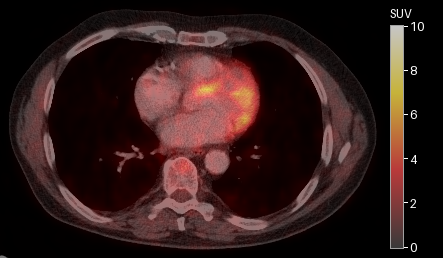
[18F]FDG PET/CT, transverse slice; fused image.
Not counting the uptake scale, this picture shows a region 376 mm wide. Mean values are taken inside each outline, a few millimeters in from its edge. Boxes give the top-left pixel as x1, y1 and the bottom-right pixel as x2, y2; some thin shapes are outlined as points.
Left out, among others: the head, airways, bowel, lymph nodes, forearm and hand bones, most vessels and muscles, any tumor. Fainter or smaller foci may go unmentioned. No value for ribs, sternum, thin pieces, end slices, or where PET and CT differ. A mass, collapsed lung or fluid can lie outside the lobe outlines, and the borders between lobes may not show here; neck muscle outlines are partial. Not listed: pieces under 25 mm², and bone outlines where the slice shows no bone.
Chest.
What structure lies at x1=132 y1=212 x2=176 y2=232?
Right paraspinal muscles, mean SUV 1.1.
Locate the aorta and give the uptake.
At x1=204 y1=150 x2=230 y2=174 and x1=183 y1=91 x2=194 y2=107; mean SUV 1.6.
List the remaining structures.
Middle lobe of the right lung: x1=49 y1=39 x2=159 y2=127; mean SUV 0.4
Heart muscle: outline 226,65 250,68 259,82 260,100 256,114 239,129 235,129 232,122 246,104 246,84 240,78 232,78 217,92 200,87 201,82; mean SUV 4.0
Upper lobe of the left lung: x1=234 y1=42 x2=320 y2=135; mean SUV 0.4
Right ventricle: x1=167 y1=53 x2=226 y2=89; mean SUV 1.6
Lower lobe of the right lung: x1=50 y1=116 x2=163 y2=211; mean SUV 0.6
Right ribs: outline 103,31 111,31 111,35 90,44 73,57 66,57 75,45 and x1=44 y1=79 x2=54 y2=112 and x1=44 y1=135 x2=54 y2=167 and outline 60,187 68,190 84,207 89,208 98,216 111,220 90,220 69,203
Lower lobe of the left lung: x1=212 y1=124 x2=322 y2=217; mean SUV 0.6
Sternum: x1=178 y1=32 x2=208 y2=45
Left paraspinal muscles: x1=187 y1=213 x2=228 y2=235; mean SUV 0.8
Vertebrae (parts of two levels): x1=164 y1=158 x2=197 y2=197 and x1=149 y1=198 x2=213 y2=220 and x1=178 y1=216 x2=183 y2=229; mean SUV 2.1
Left scapula: x1=339 y1=143 x2=349 y2=161
Left ventricle: x1=195 y1=79 x2=246 y2=121; mean SUV 3.0
Left ribs: x1=297 y1=56 x2=327 y2=103 and x1=321 y1=127 x2=331 y2=166 and x1=291 y1=179 x2=316 y2=212 and x1=227 y1=216 x2=265 y2=229
Right atrium: x1=134 y1=67 x2=180 y2=120; mean SUV 1.8
Left atrium: x1=161 y1=108 x2=231 y2=146; mean SUV 2.0